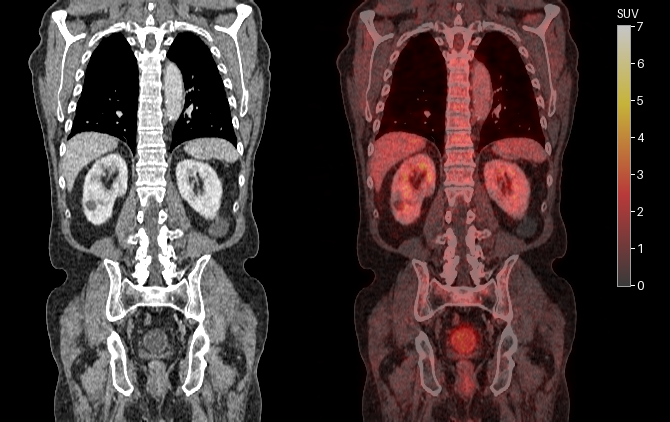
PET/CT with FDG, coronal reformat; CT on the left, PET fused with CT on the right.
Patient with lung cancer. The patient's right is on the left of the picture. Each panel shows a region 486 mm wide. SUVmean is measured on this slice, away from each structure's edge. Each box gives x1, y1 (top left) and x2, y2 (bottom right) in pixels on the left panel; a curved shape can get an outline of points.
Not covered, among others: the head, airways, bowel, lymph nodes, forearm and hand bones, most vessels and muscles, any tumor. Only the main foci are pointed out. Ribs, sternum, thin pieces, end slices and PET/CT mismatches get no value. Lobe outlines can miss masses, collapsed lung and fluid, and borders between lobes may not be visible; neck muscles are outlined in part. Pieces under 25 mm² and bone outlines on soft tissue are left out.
The plane lies in the back part of the trunk.
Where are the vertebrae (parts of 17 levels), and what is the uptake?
At x1=149 y1=4 x2=152 y2=10 and x1=146 y1=15 x2=153 y2=25 and x1=127 y1=21 x2=171 y2=37 and x1=139 y1=36 x2=161 y2=53 and x1=139 y1=54 x2=159 y2=70 and x1=140 y1=71 x2=160 y2=85 and x1=139 y1=84 x2=160 y2=98 and x1=139 y1=99 x2=161 y2=113 and x1=139 y1=114 x2=161 y2=128 and x1=137 y1=131 x2=164 y2=147 and x1=137 y1=150 x2=166 y2=166 and x1=136 y1=169 x2=164 y2=185 and x1=137 y1=188 x2=164 y2=205 and x1=137 y1=210 x2=142 y2=220 and x1=159 y1=210 x2=166 y2=220 and x1=158 y1=225 x2=181 y2=252 and x1=129 y1=229 x2=147 y2=252 and x1=159 y1=244 x2=176 y2=269 and x1=134 y1=248 x2=150 y2=271 and x1=130 y1=263 x2=148 y2=278 and x1=162 y1=263 x2=183 y2=278; SUVmean about 1.9.
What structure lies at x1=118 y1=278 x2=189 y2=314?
Sacrum, SUVmean about 1.1.
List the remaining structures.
Aorta: x1=163 y1=62 x2=182 y2=123; SUVmean about 1.6
Spleen: x1=184 y1=139 x2=237 y2=162; SUVmean about 1.7
Right hip bone: x1=106 y1=330 x2=133 y2=395; SUVmean about 0.5
Left psoas: x1=167 y1=180 x2=185 y2=226; SUVmean about 1.0
Right deep back muscles: x1=125 y1=0 x2=146 y2=25; SUVmean about 0.7
Right ribs: x1=109 y1=23 x2=124 y2=31 and x1=89 y1=34 x2=103 y2=46 and x1=128 y1=38 x2=134 y2=44 and x1=134 y1=51 x2=139 y2=61 and x1=81 y1=53 x2=89 y2=63 and x1=76 y1=69 x2=82 y2=80 and x1=73 y1=86 x2=80 y2=95 and x1=68 y1=103 x2=75 y2=113 and x1=65 y1=120 x2=70 y2=132 and x1=59 y1=144 x2=63 y2=157 and x1=59 y1=178 x2=63 y2=188 and x1=65 y1=210 x2=69 y2=217
Left scapula: outline 240,4 250,8 249,14 241,21 235,34 243,85 244,89 247,90 246,112 243,115 240,113 242,84 236,45 230,35 225,31 216,29 216,26 227,28 234,22 237,18 237,6; SUVmean about 0.8
Left gluteus maximus: x1=228 y1=383 x2=244 y2=417 and x1=242 y1=321 x2=253 y2=353; SUVmean about 0.6
Left kidney: x1=175 y1=159 x2=221 y2=218; SUVmean about 2.1
Right kidney: x1=82 y1=154 x2=127 y2=224; SUVmean about 2.2
Right upper lobe: x1=81 y1=34 x2=136 y2=95; SUVmean about 0.5
Right ilium: x1=103 y1=259 x2=122 y2=322; SUVmean about 1.1
Liver: x1=62 y1=133 x2=117 y2=192; SUVmean about 2.0
Right psoas: x1=117 y1=186 x2=135 y2=237; SUVmean about 0.8
Left gluteus medius: x1=203 y1=261 x2=246 y2=340; SUVmean about 0.5
Left upper lobe: outline 182,32 194,34 207,47 211,54 211,59 218,69 225,97 215,93 197,65 183,57 177,57 168,52 173,39; SUVmean about 0.5
Right gluteus maximus: x1=60 y1=300 x2=77 y2=359 and x1=74 y1=390 x2=89 y2=419; SUVmean about 0.6
Left ribs: outline 175,23 185,23 189,26 200,28 207,32 211,40 192,29 176,29 174,27 and x1=164 y1=38 x2=171 y2=44 and x1=212 y1=47 x2=219 y2=57 and x1=161 y1=49 x2=164 y2=59 and x1=219 y1=64 x2=225 y2=72 and x1=224 y1=79 x2=230 y2=89 and x1=229 y1=98 x2=235 y2=108 and x1=233 y1=116 x2=238 y2=128 and x1=237 y1=143 x2=242 y2=155 and x1=239 y1=176 x2=244 y2=187 and x1=233 y1=203 x2=238 y2=209
Right gluteus medius: x1=82 y1=263 x2=108 y2=323; SUVmean about 0.6
Right lower lobe: x1=68 y1=68 x2=138 y2=153; SUVmean about 0.6
Left deep back muscles: x1=154 y1=0 x2=173 y2=23; SUVmean about 0.8
Left hip bone: x1=182 y1=255 x2=210 y2=395; SUVmean about 0.7
Right scapula: outline 59,9 62,9 63,11 65,11 64,25 66,26 67,31 72,36 77,36 78,34 84,34 84,37 77,38 76,40 71,42 68,45 67,50 64,54 64,59 62,66 61,87 58,92 59,106 62,113 61,121 58,119 57,107 58,106 58,92 61,78 62,58 63,57 63,53 65,50 65,39 63,38 63,36 57,24 54,22 54,19 52,18 53,11 58,11; SUVmean about 0.7
Left lower lobe: x1=167 y1=53 x2=236 y2=151; SUVmean about 0.6